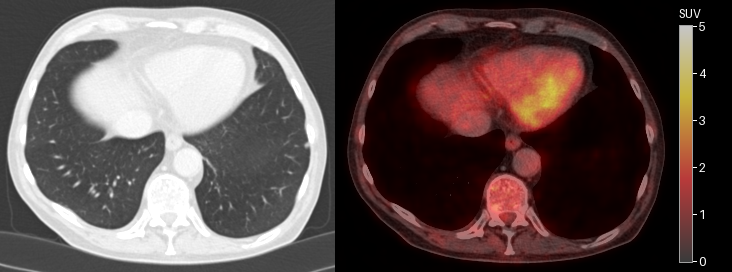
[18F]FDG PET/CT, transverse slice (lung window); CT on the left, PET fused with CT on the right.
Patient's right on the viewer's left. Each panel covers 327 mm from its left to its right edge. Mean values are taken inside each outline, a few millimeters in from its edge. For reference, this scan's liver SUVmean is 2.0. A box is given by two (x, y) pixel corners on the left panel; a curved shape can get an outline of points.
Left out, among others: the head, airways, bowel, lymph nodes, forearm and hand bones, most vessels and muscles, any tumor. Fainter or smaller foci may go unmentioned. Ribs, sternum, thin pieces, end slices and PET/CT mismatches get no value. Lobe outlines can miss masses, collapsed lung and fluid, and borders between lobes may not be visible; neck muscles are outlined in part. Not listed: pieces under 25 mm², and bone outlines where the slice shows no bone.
Level of the lung bases and upper abdomen.
Outlined structures:
Liver: (85, 73)-(132, 116)
Left lower lobe: (185, 79)-(309, 238); SUVmean about 0.2, well below the liver
Right lower lobe: (25, 62)-(164, 229); SUVmean about 0.3, well below the liver
Right middle lobe: (46, 39)-(119, 67); SUVmean about 0.2, well below the liver
Left upper lobe: (253, 47)-(286, 86)
Myocardium: (173, 50)-(247, 127); SUVmean about 2.3, above the liver
Left ventricle: (199, 56)-(241, 107); SUVmean about 2.4, above the liver
Right ventricle: (145, 43)-(222, 98); SUVmean about 1.5, below the liver
Aorta: (173, 148)-(201, 176); SUVmean about 1.0, below the liver
Inferior vena cava: (116, 110)-(152, 136); SUVmean about 1.2, below the liver
Left deep back muscles: (176, 231)-(225, 253); SUVmean about 0.6
Right deep back muscles: (120, 233)-(164, 252); SUVmean about 0.8
Sternum: (152, 22)-(173, 27)
Vertebrae (parts of two levels): (148, 174)-(189, 226) and (163, 230)-(175, 253); SUVmean about 1.7
Right ribs: (29, 80)-(36, 98) and (20, 127)-(25, 144) and (25, 165)-(33, 183) and (54, 204)-(82, 227) and outline (146, 211) (148, 212) (148, 218) (139, 236) (123, 238) (117, 235) (132, 228)
Left ribs: (291, 80)-(301, 99) and (307, 125)-(313, 143) and (297, 174)-(307, 199) and (188, 208)-(209, 235) and (242, 230)-(278, 247)